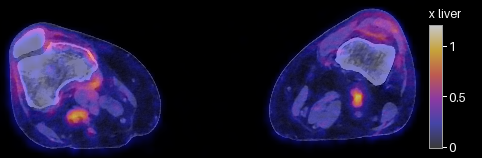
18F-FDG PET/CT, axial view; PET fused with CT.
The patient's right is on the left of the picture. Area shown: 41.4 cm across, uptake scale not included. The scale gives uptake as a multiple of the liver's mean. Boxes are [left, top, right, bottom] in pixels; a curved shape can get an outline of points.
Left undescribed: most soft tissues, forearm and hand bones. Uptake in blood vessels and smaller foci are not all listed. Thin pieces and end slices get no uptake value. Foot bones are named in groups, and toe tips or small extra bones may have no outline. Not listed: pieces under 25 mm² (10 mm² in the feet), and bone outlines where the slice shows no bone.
Knee region.
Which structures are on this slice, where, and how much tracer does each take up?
| Structure | Location | Uptake |
|---|---|---|
| left femur | [336, 36, 395, 84] | mean uptake 0.1 times the liver's |
| right femur | [18, 41, 97, 107] | mean uptake 0.2 times the liver's |
| right patella | [13, 27, 45, 56] | mean uptake 0.2 times the liver's |